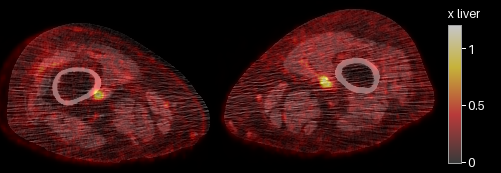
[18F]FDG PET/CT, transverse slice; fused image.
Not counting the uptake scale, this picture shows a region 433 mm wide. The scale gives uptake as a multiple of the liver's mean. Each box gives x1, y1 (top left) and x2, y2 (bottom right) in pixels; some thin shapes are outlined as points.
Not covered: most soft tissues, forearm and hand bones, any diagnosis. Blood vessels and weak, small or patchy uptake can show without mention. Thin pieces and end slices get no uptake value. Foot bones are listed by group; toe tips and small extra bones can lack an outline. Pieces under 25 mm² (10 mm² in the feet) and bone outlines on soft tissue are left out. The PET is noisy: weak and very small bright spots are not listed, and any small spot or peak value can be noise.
Thigh level.
On this slice:
- Left femur: x1=335 y1=58 x2=379 y2=93; mean uptake 0.1 times the liver's
- Right femur: x1=52 y1=68 x2=100 y2=105; mean uptake 0.1 times the liver's